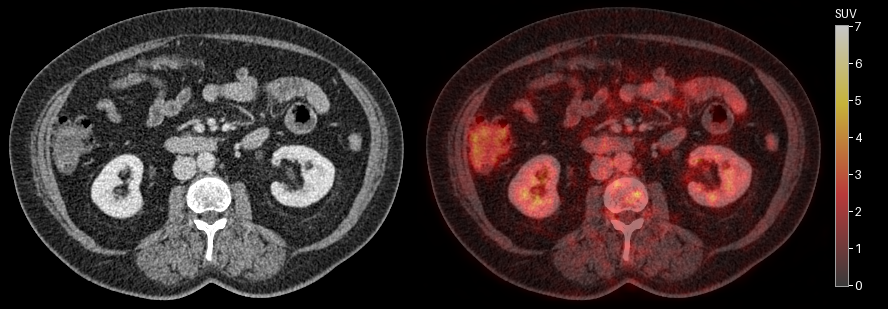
18F-FDG PET/CT, transverse slice; left: CT; right: fused PET/CT.
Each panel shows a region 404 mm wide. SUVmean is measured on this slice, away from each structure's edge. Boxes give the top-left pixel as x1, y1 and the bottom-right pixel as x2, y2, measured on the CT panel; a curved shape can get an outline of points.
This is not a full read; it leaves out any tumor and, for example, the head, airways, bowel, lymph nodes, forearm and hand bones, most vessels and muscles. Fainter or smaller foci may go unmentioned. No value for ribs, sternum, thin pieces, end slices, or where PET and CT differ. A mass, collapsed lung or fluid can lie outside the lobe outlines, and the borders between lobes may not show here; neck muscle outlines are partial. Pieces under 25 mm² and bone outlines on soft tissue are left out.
Abdominal level.
Outlined structures:
Left kidney: x1=271 y1=145 x2=335 y2=206; SUVmean 2.2
Right kidney: x1=91 y1=154 x2=142 y2=217; SUVmean 2.4
Aorta: x1=197 y1=151 x2=215 y2=170; SUVmean 2.2
Inferior vena cava: x1=172 y1=156 x2=195 y2=180; SUVmean 1.9
Left deep back muscles: x1=216 y1=228 x2=281 y2=275; SUVmean 0.8
Right deep back muscles: x1=140 y1=231 x2=205 y2=278; SUVmean 0.8
Left psoas: x1=234 y1=184 x2=250 y2=218; SUVmean 0.9
Right psoas: x1=169 y1=187 x2=184 y2=221; SUVmean 0.9
Vertebra: x1=186 y1=178 x2=231 y2=212 and outline 221,220 225,220 225,225 223,228 217,229 212,235 211,258 209,260 206,257 209,248 207,233 203,229 198,229 195,221 212,226; SUVmean 2.2